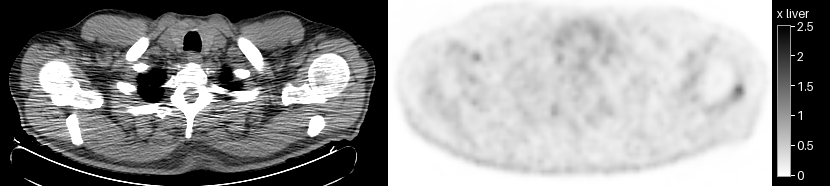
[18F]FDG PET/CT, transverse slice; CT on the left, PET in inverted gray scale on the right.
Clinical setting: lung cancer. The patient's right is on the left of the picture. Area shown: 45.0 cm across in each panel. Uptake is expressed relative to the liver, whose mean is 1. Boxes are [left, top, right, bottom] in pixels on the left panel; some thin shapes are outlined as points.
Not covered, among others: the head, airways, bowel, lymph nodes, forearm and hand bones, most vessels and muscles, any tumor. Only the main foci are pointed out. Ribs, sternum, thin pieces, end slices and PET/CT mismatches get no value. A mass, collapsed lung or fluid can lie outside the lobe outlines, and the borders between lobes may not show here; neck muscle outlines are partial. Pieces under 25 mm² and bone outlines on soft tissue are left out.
The slice passes through the thoracic inlet.
Left upper lobe at [222, 70, 239, 90]. The right upper lobe is at [138, 68, 164, 101]. Left thyroid lobe at [197, 26, 212, 53]. Right thyroid lobe: [172, 25, 189, 48]. Left deep back muscles, [195, 109, 221, 135], mean uptake 0.4 times the liver's. Right deep back muscles, [157, 110, 184, 138], mean uptake 0.3 times the liver's. The left clavicle is at [239, 39, 263, 69]. Right clavicle: [126, 38, 146, 62]. Left humerus [307, 53, 349, 99]: mean uptake 0.2 times the liver's. Right humerus, [38, 59, 76, 98], mean uptake 0.3 times the liver's. The left scapula is at [282, 82, 324, 104] and [308, 116, 326, 135], mean uptake 0.5 times the liver's. Right scapula [52, 82, 102, 109] and [66, 113, 81, 143]: mean uptake 0.5 times the liver's. The vertebrae (parts of three levels) are at [176, 63, 206, 83] and outline 179,85 189,85 182,93 184,101 189,105 199,97 196,87 205,88 216,99 201,106 194,114 188,137 186,116 171,99 and [157, 107, 168, 117], mean uptake 0.6 times the liver's. Right ribs: [134, 65, 147, 71] and [166, 77, 176, 86] and [119, 83, 135, 93] and [130, 103, 161, 112]. Left ribs: [234, 70, 247, 78] and outline 208,83 230,92 252,91 255,93 249,100 237,101 225,92 207,90.